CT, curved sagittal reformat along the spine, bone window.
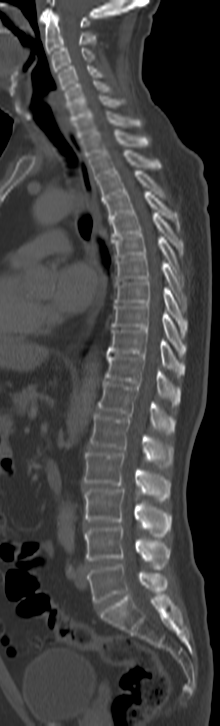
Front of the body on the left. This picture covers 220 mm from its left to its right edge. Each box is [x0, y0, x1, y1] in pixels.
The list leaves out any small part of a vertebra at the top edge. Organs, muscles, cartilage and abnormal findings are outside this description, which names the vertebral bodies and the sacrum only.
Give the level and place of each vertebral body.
C1 at [39, 9, 49, 20] (front arch). The C2 vertebra is at [45, 9, 64, 53] (body and dens). C3: [52, 49, 69, 68]. C4 at [59, 69, 76, 84]. C5: [66, 87, 82, 102]. C6: [70, 102, 87, 119]. C7 at [75, 117, 94, 134]. T1: [82, 134, 103, 154]. The T2 vertebra is at [90, 154, 111, 175]. The T3 vertebra is at [99, 175, 122, 196]. T4: [105, 195, 131, 215]. T5: [112, 214, 139, 236]. The T6 vertebra is at [115, 235, 145, 257]. T7: [117, 258, 148, 278]. The T8 vertebra is at [117, 282, 150, 302]. T9 at [115, 306, 148, 328]. The T10 vertebra is at [111, 330, 147, 353]. The T11 vertebra is at [109, 357, 144, 383]. T12 at [100, 384, 136, 413]. L1: [92, 417, 128, 446]. L2 at [84, 453, 122, 482]. L3: [85, 489, 122, 521]. L4: [85, 528, 122, 560]. L5: [88, 565, 126, 601]. Sacrum and coccyx at [101, 594, 195, 695].